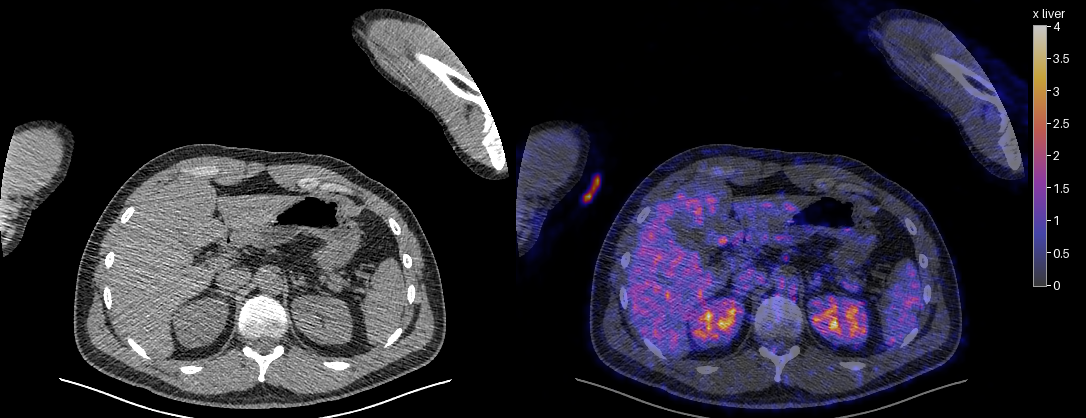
PET/CT with FDG, axial slice; left: CT; right: fused PET/CT.
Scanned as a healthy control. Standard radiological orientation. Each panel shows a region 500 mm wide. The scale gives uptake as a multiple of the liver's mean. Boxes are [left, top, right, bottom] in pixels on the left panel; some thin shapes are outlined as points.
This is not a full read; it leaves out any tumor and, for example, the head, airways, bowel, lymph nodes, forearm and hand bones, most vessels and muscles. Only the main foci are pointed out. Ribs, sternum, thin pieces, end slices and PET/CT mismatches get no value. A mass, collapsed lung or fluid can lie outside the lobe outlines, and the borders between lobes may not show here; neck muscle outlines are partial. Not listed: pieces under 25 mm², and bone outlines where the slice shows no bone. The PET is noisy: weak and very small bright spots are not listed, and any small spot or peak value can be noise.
Abdomen.
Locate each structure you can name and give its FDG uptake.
Left adrenal gland at [293, 278, 304, 291]. Right adrenal gland: [218, 290, 232, 297]. Left kidney [292, 296, 350, 343]: mean uptake 1.8 times the liver's. The right kidney is at [176, 299, 228, 347], mean uptake 2.0 times the liver's. Liver, [110, 179, 303, 358], here 0.9 times the whole liver's mean away from the focus. The spleen is at [359, 259, 404, 346], mean uptake 0.8 times the liver's. Stomach [262, 195, 360, 271]: mean uptake 0.3 times the liver's. Aorta, [259, 270, 283, 295], mean uptake 0.9 times the liver's. The inferior vena cava is at [216, 269, 251, 291], mean uptake 1.0 times the liver's. The portal and splenic vein is at [207, 256, 229, 269]. Left deep back muscles, [269, 354, 337, 389], mean uptake 0.1 times the liver's. The right deep back muscles are at [189, 354, 257, 390], mean uptake 0.1 times the liver's. Left humerus [483, 125, 504, 169]: mean uptake 0.1 times the liver's. Vertebrae (parts of two levels) at [238, 296, 285, 327] and [243, 347, 251, 350] and outline 280,350 282,353 267,365 263,379 260,381 258,379 260,365 253,356 246,355 244,351 268,356. Right ribs: [121, 208, 133, 222] and [106, 253, 113, 266] and [104, 288, 110, 307] and [129, 339, 148, 358] and [181, 367, 200, 373]. Left ribs: [389, 219, 399, 233] and [403, 254, 411, 267] and [408, 285, 414, 303] and [386, 328, 400, 346] and [324, 362, 348, 369].
Increased uptake in or close to the left kidney lies at [297, 304, 324, 334] and [330, 306, 349, 336]; highest among them: peak above 4 times the liver's mean, the top of the scale. Increased uptake in or close to the right kidney lies at [178, 309, 201, 338] and [200, 302, 220, 330]; brightest of these: peak above 4 times the liver's mean, the top of the scale.
Focal uptake beside the right arm, where the CT shows air, at [68, 176, 83, 201]: peak above 4 times the liver's mean, the top of the scale. Focal uptake over the liver, at [150, 292, 153, 298]: peak uptake 2.9 times the liver's mean. Tracer in an arm vein, in the injection line or on the skin can give uptake in or beside an arm.